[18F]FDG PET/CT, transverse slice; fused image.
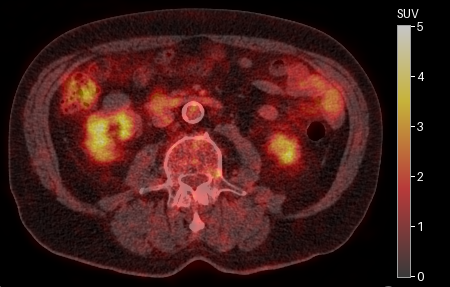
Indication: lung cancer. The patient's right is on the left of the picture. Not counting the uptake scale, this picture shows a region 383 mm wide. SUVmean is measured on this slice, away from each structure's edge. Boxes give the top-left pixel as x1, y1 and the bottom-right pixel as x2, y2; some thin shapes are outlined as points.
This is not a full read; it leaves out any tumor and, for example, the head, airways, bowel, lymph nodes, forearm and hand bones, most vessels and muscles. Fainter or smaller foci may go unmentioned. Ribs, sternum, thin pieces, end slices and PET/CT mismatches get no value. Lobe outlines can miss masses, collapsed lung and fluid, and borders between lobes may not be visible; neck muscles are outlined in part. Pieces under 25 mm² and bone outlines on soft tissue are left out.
The slice passes through the abdomen.
Structures:
- Left kidney: x1=269 y1=133 x2=300 y2=163; SUVmean 3.1
- Right kidney: x1=85 y1=99 x2=141 y2=160; SUVmean 3.0
- Aorta: x1=182 y1=101 x2=203 y2=122; SUVmean 1.9
- Inferior vena cava: x1=152 y1=109 x2=174 y2=126; SUVmean 1.8
- Left deep back muscles: x1=206 y1=196 x2=265 y2=248; SUVmean 0.8
- Right deep back muscles: x1=115 y1=199 x2=186 y2=249; SUVmean 0.7
- Left psoas: x1=224 y1=129 x2=258 y2=185; SUVmean 0.7
- Right psoas: x1=127 y1=146 x2=155 y2=188; SUVmean 0.8
- Vertebrae (parts of two levels): outline 204,133 208,133 220,150 223,178 245,194 226,189 213,200 206,189 201,189 197,198 189,189 184,189 177,196 177,202 170,206 167,205 169,192 166,189 139,192 166,182 164,161 173,144 184,136 203,136 and x1=178 y1=192 x2=189 y2=206 and x1=198 y1=192 x2=208 y2=203 and x1=190 y1=213 x2=203 y2=231; SUVmean 1.6
On PET there is increased uptake at x1=96 y1=124 x2=102 y2=133, in or next to the right kidney (peak SUV 4.3 in this picture).